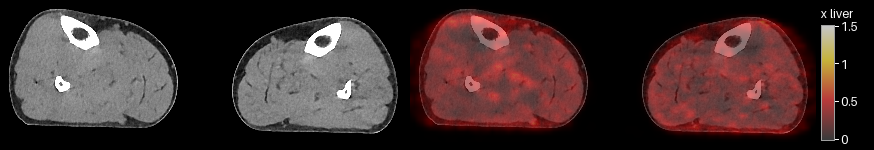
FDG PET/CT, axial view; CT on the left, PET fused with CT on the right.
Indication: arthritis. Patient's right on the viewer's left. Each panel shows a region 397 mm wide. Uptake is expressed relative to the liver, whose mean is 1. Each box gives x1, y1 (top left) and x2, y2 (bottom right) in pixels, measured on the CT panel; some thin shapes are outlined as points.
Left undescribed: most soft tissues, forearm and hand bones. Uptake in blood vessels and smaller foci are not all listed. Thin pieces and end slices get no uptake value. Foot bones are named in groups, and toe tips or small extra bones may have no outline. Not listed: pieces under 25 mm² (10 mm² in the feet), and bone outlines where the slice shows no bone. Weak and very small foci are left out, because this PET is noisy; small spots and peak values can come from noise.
Lower legs.
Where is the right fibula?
At x1=54 y1=75 x2=70 y2=91.
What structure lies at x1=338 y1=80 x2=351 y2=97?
Left fibula.
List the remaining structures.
Right tibia: x1=60 y1=15 x2=99 y2=48; about 0.3 x liver
Left tibia: x1=306 y1=22 x2=342 y2=56; about 0.2 x liver